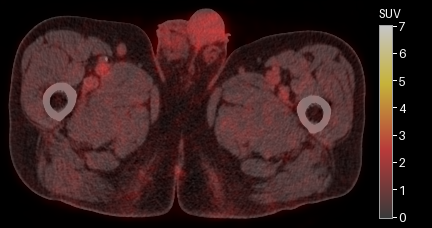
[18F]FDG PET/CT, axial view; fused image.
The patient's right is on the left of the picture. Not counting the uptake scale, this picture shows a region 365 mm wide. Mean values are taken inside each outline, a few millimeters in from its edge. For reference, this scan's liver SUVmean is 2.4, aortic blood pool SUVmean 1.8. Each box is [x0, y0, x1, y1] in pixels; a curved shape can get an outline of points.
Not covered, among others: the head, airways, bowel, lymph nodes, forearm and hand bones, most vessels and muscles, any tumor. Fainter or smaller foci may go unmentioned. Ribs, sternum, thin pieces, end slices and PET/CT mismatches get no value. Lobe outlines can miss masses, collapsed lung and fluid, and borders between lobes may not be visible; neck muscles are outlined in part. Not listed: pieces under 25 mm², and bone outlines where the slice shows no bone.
Level of the upper thighs, below the pelvic bones.
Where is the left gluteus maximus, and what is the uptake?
At [261, 149, 324, 199]; mean SUV 0.6.
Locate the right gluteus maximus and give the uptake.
At [44, 138, 106, 196]; mean SUV 0.7.
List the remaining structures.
Left femur: [297, 95, 330, 132]; mean SUV 0.6
Right femur: [43, 82, 75, 120]; mean SUV 0.5